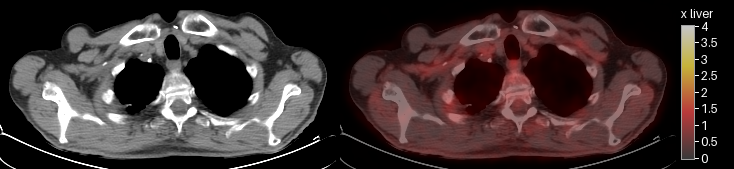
PET/CT with FDG, transverse slice; left: CT; right: fused PET/CT.
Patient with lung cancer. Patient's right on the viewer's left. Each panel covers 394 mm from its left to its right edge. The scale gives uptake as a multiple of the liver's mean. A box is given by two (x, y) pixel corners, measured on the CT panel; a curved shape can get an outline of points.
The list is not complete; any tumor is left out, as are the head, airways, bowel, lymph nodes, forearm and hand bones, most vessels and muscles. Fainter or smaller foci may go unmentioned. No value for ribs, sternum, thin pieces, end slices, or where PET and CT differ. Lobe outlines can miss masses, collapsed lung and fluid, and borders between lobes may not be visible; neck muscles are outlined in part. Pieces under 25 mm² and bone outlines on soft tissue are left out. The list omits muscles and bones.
Level of the thoracic inlet.
[{"structure": "left upper lobe", "location": "(185, 45)-(251, 114)", "uptake": "mean uptake 0.2 times the liver's"}, {"structure": "right upper lobe", "location": "(114, 60)-(162, 113)", "uptake": "mean uptake 0.3 times the liver's"}, {"structure": "left thyroid lobe", "location": "(172, 31)-(186, 44)"}, {"structure": "right thyroid lobe", "location": "(154, 31)-(167, 55)"}]